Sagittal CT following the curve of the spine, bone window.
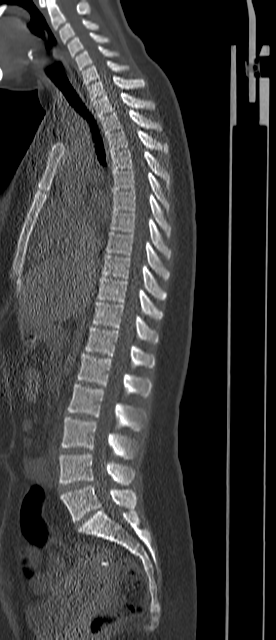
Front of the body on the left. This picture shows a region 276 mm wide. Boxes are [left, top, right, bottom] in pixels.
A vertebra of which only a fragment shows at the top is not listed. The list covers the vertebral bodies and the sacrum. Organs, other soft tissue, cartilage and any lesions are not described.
Vertebral bodies, top to bottom:
- C2: [46, 0, 64, 29] (cut by the top edge)
- C3: [59, 27, 73, 39]
- C4: [68, 40, 80, 52]
- C5: [77, 54, 90, 65]
- C6: [83, 67, 97, 80]
- C7: [89, 83, 102, 95]
- T1: [95, 98, 111, 113]
- T2: [101, 115, 118, 130]
- T3: [108, 134, 126, 149]
- T4: [112, 151, 131, 168]
- T5: [114, 171, 134, 188]
- T6: [114, 192, 134, 210]
- T7: [111, 213, 134, 231]
- T8: [107, 234, 133, 252]
- T9: [104, 256, 130, 276]
- T10: [99, 279, 126, 301]
- T11: [95, 303, 122, 325]
- T12: [87, 328, 117, 354]
- L1: [80, 356, 109, 383]
- L2: [69, 385, 102, 414]
- L3: [62, 419, 95, 447]
- L4: [59, 455, 93, 482]
- L5: [62, 487, 99, 518]
- Sacrum and coccyx: [78, 509, 159, 630]